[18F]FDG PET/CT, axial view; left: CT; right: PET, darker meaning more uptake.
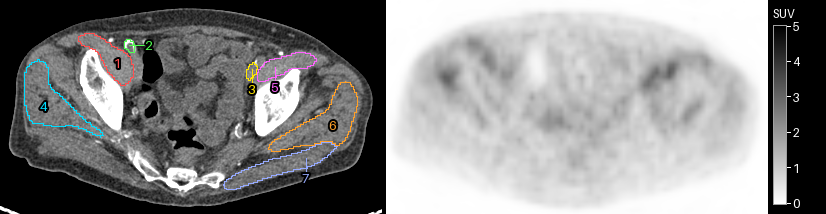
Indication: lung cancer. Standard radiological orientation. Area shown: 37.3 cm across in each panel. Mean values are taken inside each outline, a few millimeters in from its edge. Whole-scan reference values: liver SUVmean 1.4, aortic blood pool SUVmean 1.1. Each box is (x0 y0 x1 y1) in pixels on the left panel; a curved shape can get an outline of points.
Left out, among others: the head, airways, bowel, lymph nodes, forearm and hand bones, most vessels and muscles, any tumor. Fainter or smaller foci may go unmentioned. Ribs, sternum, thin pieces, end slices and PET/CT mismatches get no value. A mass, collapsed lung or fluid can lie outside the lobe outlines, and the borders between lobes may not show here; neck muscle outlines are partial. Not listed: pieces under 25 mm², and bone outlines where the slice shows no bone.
Pelvis.
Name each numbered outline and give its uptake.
1: right iliopsoas, SUVmean 1.7
2: right iliac artery
3: left external iliac or femoral vein
4: right gluteus medius, SUVmean 1.1
5: left iliopsoas, SUVmean 2.1
6: left gluteus medius, SUVmean 1.2
7: left gluteus maximus, SUVmean 0.7
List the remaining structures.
Left external iliac or femoral artery: (255 55 265 66)
Right iliac vein: (132 53 142 81)
Right gluteus maximus: outline 32,124 68,130 96,142 130,164 139,173 139,185 124,182 74,158 44,151 35,140; SUVmean 0.8
Left gluteus minimus: outline 323,78 331,79 327,94 296,125 283,128 312,84; SUVmean 1.4
Right gluteus minimus: outline 60,55 68,61 77,88 90,102 96,117 78,108 52,78 55,58; SUVmean 2.1
Left ilium and acetabulum: (255 69 299 135); SUVmean 1.4
Right ilium: (80 49 122 131); SUVmean 1.3
Sacrum: outline 135,152 163,178 169,169 193,170 198,178 217,172 222,173 223,178 216,188 197,183 187,191 180,191 160,178 148,180 144,177 135,166; SUVmean 0.9